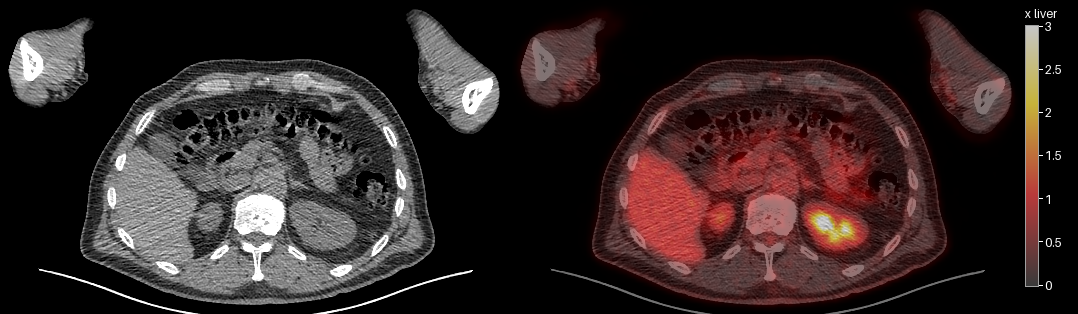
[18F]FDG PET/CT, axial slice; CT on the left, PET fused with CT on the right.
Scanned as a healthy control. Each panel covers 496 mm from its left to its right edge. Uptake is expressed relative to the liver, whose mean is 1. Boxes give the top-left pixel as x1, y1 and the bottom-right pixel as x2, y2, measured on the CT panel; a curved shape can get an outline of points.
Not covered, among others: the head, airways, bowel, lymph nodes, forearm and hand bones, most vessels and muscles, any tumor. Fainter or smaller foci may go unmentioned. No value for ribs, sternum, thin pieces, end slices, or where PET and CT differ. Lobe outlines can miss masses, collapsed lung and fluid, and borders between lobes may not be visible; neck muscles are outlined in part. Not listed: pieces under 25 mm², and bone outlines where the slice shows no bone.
Abdominal level.
[{"structure": "left adrenal gland", "location": "x1=292 y1=180 x2=307 y2=190"}, {"structure": "gallbladder", "location": "x1=146 y1=131 x2=203 y2=182", "uptake": "mean uptake 0.4 times the liver's"}, {"structure": "left kidney", "location": "x1=290 y1=201 x2=355 y2=248", "uptake": "mean uptake 1.7 times the liver's"}, {"structure": "right kidney", "location": "x1=201 y1=206 x2=220 y2=228", "uptake": "mean uptake 1.2 times the liver's"}, {"structure": "liver", "location": "x1=116 y1=146 x2=200 y2=262", "uptake": "here 1.0 times the whole liver's mean"}, {"structure": "pancreas", "location": "x1=230 y1=138 x2=284 y2=170 and x1=288 y1=154 x2=300 y2=165", "uptake": "mean uptake 0.7 times the liver's"}, {"structure": "aorta", "location": "x1=258 y1=169 x2=284 y2=194", "uptake": "mean uptake 0.8 times the liver's"}, {"structure": "inferior vena cava", "location": "x1=222 y1=174 x2=249 y2=191", "uptake": "mean uptake 0.7 times the liver's"}, {"structure": "left deep back muscles", "location": "x1=263 y1=252 x2=325 y2=288", "uptake": "mean uptake 0.3 times the liver's"}, {"structure": "right deep back muscles", "location": "x1=189 y1=253 x2=251 y2=286", "uptake": "mean uptake 0.2 times the liver's"}, {"structure": "left humerus", "location": "x1=462 y1=78 x2=491 y2=113", "uptake": "mean uptake 0.2 times the liver's"}, {"structure": "right humerus", "location": "x1=20 y1=40 x2=43 y2=80", "uptake": "mean uptake 0.1 times the liver's"}, {"structure": "vertebra", "location": "x1=234 y1=195 x2=283 y2=234 and outline 244,243 254,247 270,244 268,251 260,253 259,269 262,275 260,280 254,278 254,255 243,248", "uptake": "mean uptake 0.5 times the liver's"}, {"structure": "right ribs", "location": "x1=137 y1=112 x2=153 y2=132 and x1=115 y1=155 x2=125 y2=169 and x1=107 y1=187 x2=114 y2=208 and x1=118 y1=229 x2=133 y2=248 and x1=211 y1=245 x2=228 y2=258 and x1=157 y1=263 x2=177 y2=272"}, {"structure": "left ribs", "location": "x1=383 y1=127 x2=396 y2=146 and x1=397 y1=170 x2=405 y2=188 and x1=395 y1=198 x2=402 y2=215 and x1=372 y1=235 x2=387 y2=255 and x1=288 y1=246 x2=305 y2=258 and x1=331 y1=266 x2=351 y2=275"}]
Increased uptake in or close to the left kidney lies at x1=301 y1=214 x2=339 y2=239; peak above 3 times the liver's mean, the top of the scale.